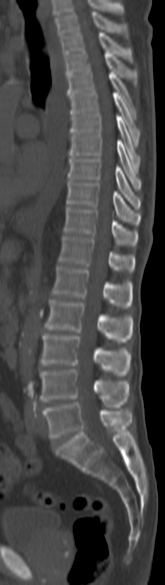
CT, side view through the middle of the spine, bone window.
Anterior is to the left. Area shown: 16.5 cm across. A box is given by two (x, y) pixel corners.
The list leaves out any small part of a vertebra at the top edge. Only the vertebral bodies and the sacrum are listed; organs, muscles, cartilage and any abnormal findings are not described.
Vertebral levels from the top down:
- T1: (53, 0)-(71, 13) (cut by the top edge)
- T2: (56, 15)-(77, 32)
- T3: (61, 36)-(84, 51)
- T4: (65, 54)-(88, 71)
- T5: (67, 72)-(94, 95)
- T6: (71, 96)-(99, 125)
- T7: (71, 120)-(101, 134)
- T8: (71, 136)-(102, 155)
- T9: (69, 159)-(101, 179)
- T10: (68, 183)-(99, 206)
- T11: (65, 210)-(98, 233)
- T12: (61, 237)-(93, 263)
- L1: (53, 267)-(87, 296)
- L2: (48, 300)-(82, 329)
- L3: (43, 336)-(77, 363)
- L4: (43, 369)-(77, 398)
- L5: (44, 404)-(82, 437)
- Sacrum and coccyx: (56, 429)-(145, 551)